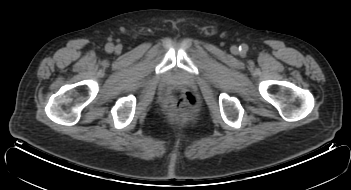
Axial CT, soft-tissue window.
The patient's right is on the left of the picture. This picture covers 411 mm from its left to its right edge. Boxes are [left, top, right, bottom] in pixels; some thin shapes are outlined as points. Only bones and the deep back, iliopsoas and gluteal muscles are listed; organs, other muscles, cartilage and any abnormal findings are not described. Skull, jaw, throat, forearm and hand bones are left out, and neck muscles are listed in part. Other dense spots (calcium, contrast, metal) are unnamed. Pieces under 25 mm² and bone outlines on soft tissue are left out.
The slice passes through the pelvis.
Labeled structures:
- Left ischium: [219, 93, 243, 128]
- Left pubic bone: [177, 48, 197, 73]
- Right ischium: [111, 95, 135, 128]
- Right pubic body: [156, 48, 174, 73]
- Left femur: [258, 79, 313, 121]
- Right femur: [45, 79, 99, 125]
- Left gluteus maximus: [188, 122, 288, 159]
- Right gluteus maximus: [64, 127, 162, 158]
- Left iliopsoas: [258, 53, 280, 73]
- Right iliopsoas: [74, 52, 98, 73]